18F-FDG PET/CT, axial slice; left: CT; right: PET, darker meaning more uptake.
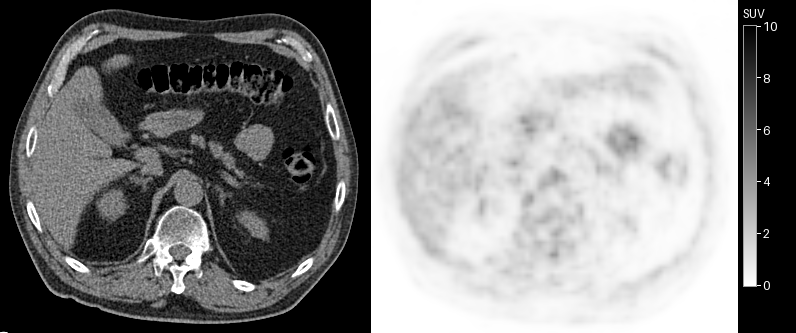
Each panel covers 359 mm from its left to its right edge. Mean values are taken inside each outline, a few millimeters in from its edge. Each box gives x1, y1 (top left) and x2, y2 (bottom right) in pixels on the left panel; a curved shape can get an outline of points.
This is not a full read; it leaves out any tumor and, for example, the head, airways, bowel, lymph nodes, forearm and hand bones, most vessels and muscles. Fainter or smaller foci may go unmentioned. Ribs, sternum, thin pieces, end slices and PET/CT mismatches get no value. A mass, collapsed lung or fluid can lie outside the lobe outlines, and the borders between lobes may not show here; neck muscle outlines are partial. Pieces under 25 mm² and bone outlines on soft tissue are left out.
The slice passes through the abdomen.
Structures:
- Left adrenal gland: x1=215 y1=184 x2=231 y2=204
- Right adrenal gland: x1=130 y1=176 x2=151 y2=189
- Gallbladder: x1=75 y1=99 x2=120 y2=141; SUVmean 1.9
- Left kidney: x1=235 y1=210 x2=268 y2=238
- Right kidney: x1=97 y1=189 x2=126 y2=220; SUVmean 1.9
- Liver: x1=30 y1=65 x2=136 y2=248 and x1=104 y1=55 x2=131 y2=69; SUVmean 1.9
- Pancreas: outline 210,141 219,142 223,151 233,156 234,166 245,173 242,178 238,177 233,169 227,168 219,157 212,154 209,148 and x1=192 y1=136 x2=197 y2=141; SUVmean 1.8
- Stomach: x1=147 y1=110 x2=202 y2=135; SUVmean 2.4; in or next to it: peak SUV 4.1 in this picture
- Aorta: x1=174 y1=178 x2=202 y2=204; SUVmean 1.7
- Inferior vena cava: x1=141 y1=162 x2=162 y2=174
- Portal and splenic vein: x1=135 y1=147 x2=157 y2=161 and x1=221 y1=172 x2=240 y2=186
- Left deep back muscles: x1=186 y1=272 x2=254 y2=306; SUVmean 0.9
- Right deep back muscles: x1=93 y1=266 x2=169 y2=298; SUVmean 1.1
- Vertebrae (parts of two levels): x1=153 y1=206 x2=209 y2=276 and x1=170 y1=263 x2=198 y2=292 and x1=196 y1=269 x2=201 y2=277; SUVmean 2.0
- Right ribs: x1=27 y1=127 x2=36 y2=155 and x1=27 y1=201 x2=40 y2=229 and x1=143 y1=240 x2=153 y2=258 and x1=66 y1=256 x2=88 y2=271
- Left ribs: x1=326 y1=104 x2=337 y2=137 and x1=335 y1=181 x2=343 y2=209 and x1=292 y1=258 x2=313 y2=275 and x1=234 y1=281 x2=254 y2=291
There is also increased uptake at x1=257 y1=135 x2=266 y2=144 (peak SUV 5.1 in this picture), outside the named organs.